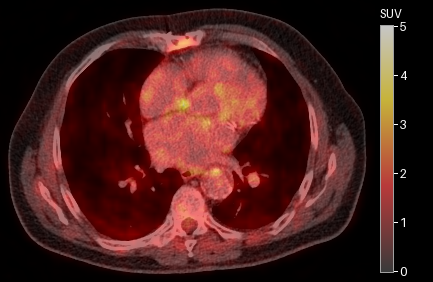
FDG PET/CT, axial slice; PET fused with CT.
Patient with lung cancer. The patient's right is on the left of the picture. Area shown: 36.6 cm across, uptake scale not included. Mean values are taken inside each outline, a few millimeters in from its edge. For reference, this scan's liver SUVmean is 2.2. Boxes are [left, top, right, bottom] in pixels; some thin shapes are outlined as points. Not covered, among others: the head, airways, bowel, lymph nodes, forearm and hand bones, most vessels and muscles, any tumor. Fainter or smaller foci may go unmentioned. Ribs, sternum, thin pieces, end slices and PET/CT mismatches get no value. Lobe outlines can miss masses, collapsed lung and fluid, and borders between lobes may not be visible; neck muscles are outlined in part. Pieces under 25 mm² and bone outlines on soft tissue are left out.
The slice passes through the chest.
| Structure | Location | Uptake |
|---|---|---|
| left lower lobe | [213, 134, 309, 229] and [245, 167, 253, 170] | SUVmean about 0.8, well below the liver |
| right lower lobe | [60, 134, 181, 239] | SUVmean about 0.8, well below the liver |
| right middle lobe | [60, 50, 161, 153] | SUVmean about 0.6, well below the liver |
| left upper lobe | [234, 51, 309, 158] | SUVmean about 0.6, well below the liver |
| myocardium | [213, 71, 269, 129] | SUVmean about 1.8, below the liver |
| left atrium | [148, 116, 233, 165] | SUVmean about 1.7, below the liver |
| right atrium | [140, 66, 187, 116] | SUVmean about 1.7, below the liver |
| left ventricle | [211, 91, 253, 119] | - |
| right ventricle | [174, 48, 250, 85] | SUVmean about 1.4, below the liver |
| aorta | [205, 170, 232, 199] and [187, 86, 210, 113] | SUVmean about 1.7, below the liver |
| left deep back muscles | [196, 239, 235, 256] | SUVmean about 1.2 |
| right deep back muscles | [151, 240, 184, 261] | SUVmean about 1.1 |
| left scapula | [306, 154, 335, 206] | - |
| right scapula | [39, 183, 67, 223] | - |
| sternum | [167, 31, 201, 49] | - |
| vertebrae (parts of two levels) | [157, 188, 206, 246] and [185, 239, 195, 250] | - |
| right ribs | [65, 53, 99, 89] and [54, 130, 61, 169] and [62, 188, 79, 219] and outline 169,215 172,220 170,228 153,244 110,249 97,241 129,242 141,239 156,231 | - |
| left ribs | [260, 44, 276, 56] and [310, 105, 316, 149] and [299, 173, 312, 201] and [270, 213, 292, 233] and [205, 213, 240, 237] | - |